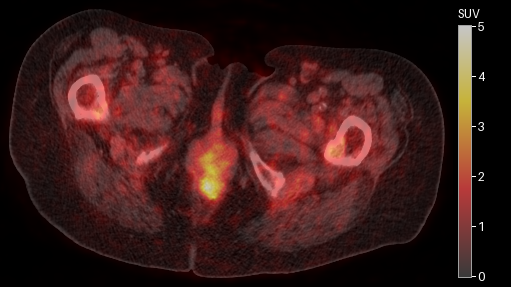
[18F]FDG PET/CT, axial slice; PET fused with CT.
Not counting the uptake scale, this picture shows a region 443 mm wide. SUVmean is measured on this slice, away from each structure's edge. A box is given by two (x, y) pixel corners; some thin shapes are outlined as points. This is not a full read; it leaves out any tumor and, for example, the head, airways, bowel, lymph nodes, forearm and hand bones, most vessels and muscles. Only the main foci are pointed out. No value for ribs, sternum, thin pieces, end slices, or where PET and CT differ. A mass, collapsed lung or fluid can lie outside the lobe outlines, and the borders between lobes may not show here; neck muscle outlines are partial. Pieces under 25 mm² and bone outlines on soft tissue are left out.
Pelvis.
Anatomy and uptake:
Left gluteus maximus: (243, 182)-(366, 249); SUVmean 0.7
Right gluteus maximus: (72, 134)-(158, 230); SUVmean 0.6
Left inferior pubic (ischiopubic) ramus and ischium: outline (249, 144) (267, 167) (282, 173) (285, 179) (282, 192) (275, 197) (269, 194) (256, 175) (250, 160); SUVmean 1.3
Right inferior pubic (ischiopubic) ramus and ischium: (136, 145)-(165, 164)
Left femur: (324, 116)-(371, 167); SUVmean 1.6
Right femur: (68, 74)-(110, 122); SUVmean 1.5